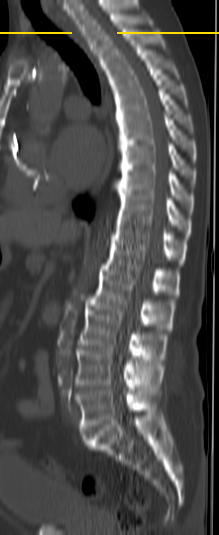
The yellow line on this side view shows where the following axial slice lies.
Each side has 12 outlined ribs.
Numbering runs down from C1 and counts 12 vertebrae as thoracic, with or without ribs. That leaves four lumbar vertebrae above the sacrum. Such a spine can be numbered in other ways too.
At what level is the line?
The slice is at T2.
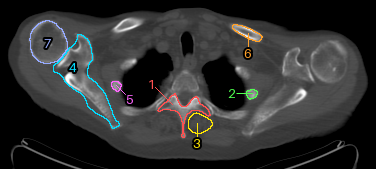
CT, axial slice, bone window.
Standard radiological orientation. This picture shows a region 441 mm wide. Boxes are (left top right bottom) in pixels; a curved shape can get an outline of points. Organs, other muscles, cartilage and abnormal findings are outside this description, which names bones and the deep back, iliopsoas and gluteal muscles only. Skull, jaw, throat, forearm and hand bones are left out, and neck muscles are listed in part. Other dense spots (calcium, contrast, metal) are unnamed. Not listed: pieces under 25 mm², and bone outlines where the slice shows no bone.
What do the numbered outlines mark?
1: T3 vertebra
2: left 2nd rib
3: left deep back muscles
4: right scapula
5: right 2nd rib
6: left clavicle
7: right humerus
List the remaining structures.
T2 vertebra: (171 71 198 92)
Left 1st rib: (235 66 248 78)
Left 3rd rib: outline 202,97 223,112 246,111 247,114 237,119 212,114 202,101
Right 1st rib: (121 58 135 69)
Right 3rd rib: outline 167,91 168,94 164,101 154,109 146,110 136,115 129,115 120,111 122,107 143,110 152,105
Right clavicle: (113 18 141 33)
Left humerus: (310 41 346 83)
Left scapula: outline 294,48 299,49 301,57 309,64 320,84 304,99 289,106 275,123 246,134 244,130 249,121 267,99 278,93 284,96 292,93 294,82 282,69 286,54
Right deep back muscles: (151 111 178 133)